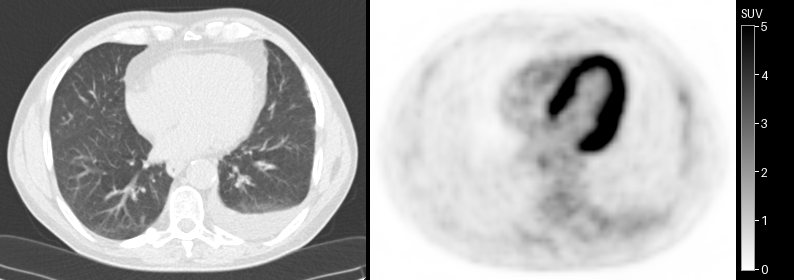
[18F]FDG PET/CT, axial view (lung window); CT on the left, PET in inverted gray scale on the right.
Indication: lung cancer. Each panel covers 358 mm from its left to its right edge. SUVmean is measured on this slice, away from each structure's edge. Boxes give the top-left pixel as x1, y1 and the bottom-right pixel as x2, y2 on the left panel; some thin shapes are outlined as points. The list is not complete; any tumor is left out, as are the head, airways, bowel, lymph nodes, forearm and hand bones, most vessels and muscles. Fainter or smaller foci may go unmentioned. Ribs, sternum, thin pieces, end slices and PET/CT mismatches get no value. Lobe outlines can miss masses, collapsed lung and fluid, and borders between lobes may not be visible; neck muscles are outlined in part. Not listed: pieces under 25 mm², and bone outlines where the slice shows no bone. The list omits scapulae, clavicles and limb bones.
Chest.
The left lower lobe is at x1=217 y1=118 x2=316 y2=212, SUVmean about 0.6. Right lower lobe, x1=51 y1=126 x2=171 y2=241, SUVmean about 0.6. Right middle lobe, x1=47 y1=43 x2=141 y2=137, SUVmean about 0.4. Left upper lobe, x1=251 y1=43 x2=316 y2=133, SUVmean about 0.5. Myocardium outline 226,56 242,59 253,68 256,107 246,131 233,143 218,146 215,139 238,123 246,104 247,78 243,68 227,64 211,79 202,97 186,110 183,117 180,108 198,79: over SUV 5, where the scale ends. Left atrium, x1=157 y1=121 x2=213 y2=157, SUVmean about 1.6. Right atrium, x1=124 y1=87 x2=177 y2=135, SUVmean about 1.3. The left ventricle is at x1=183 y1=65 x2=246 y2=140, SUVmean about 2.7. Right ventricle, x1=149 y1=53 x2=225 y2=111, SUVmean about 2.1. The aorta is at x1=188 y1=159 x2=216 y2=187, SUVmean about 1.6. Left deep back muscles x1=197 y1=242 x2=237 y2=262: SUVmean about 0.9. The right deep back muscles are at x1=142 y1=242 x2=183 y2=262, SUVmean about 0.8. The vertebrae (parts of two levels) are at x1=154 y1=187 x2=219 y2=246 and x1=183 y1=241 x2=191 y2=251, SUVmean about 1.8. The right ribs are at outline 69,58 71,61 57,82 51,97 47,98 47,88 53,73 and x1=44 y1=135 x2=51 y2=169 and x1=58 y1=199 x2=92 y2=240 and x1=120 y1=229 x2=158 y2=247. Left ribs at outline 304,70 313,81 322,102 322,126 317,123 314,99 and x1=314 y1=152 x2=322 y2=184 and x1=264 y1=209 x2=306 y2=244 and x1=215 y1=228 x2=242 y2=244.